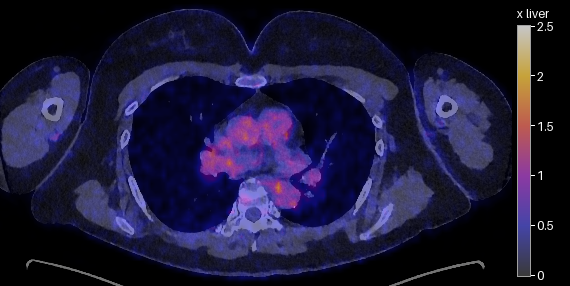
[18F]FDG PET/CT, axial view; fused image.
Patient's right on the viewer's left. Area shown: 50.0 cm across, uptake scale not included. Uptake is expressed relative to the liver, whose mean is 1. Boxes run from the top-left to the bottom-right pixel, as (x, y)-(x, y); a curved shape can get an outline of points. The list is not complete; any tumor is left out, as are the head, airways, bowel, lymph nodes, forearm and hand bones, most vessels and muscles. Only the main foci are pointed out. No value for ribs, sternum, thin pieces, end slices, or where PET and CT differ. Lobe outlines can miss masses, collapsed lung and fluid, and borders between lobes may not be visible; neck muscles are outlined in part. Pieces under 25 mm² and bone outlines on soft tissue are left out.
The slice passes through the chest.
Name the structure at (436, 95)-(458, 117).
Left humerus, about 0.2 x liver.
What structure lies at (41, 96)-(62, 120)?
Right humerus, about 0.3 x liver.
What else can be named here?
Sternum: (235, 75)-(265, 87)
Vertebrae (parts of two levels): (221, 187)-(282, 236) and (252, 242)-(256, 250); about 0.5 x liver
Lower lobe of the left lung: (282, 175)-(366, 226); about 0.3 x liver
Middle lobe of the right lung: (129, 123)-(198, 192); about 0.2 x liver
Left ribs: (345, 90)-(364, 103) and (372, 116)-(382, 127) and (375, 140)-(382, 155) and (354, 179)-(370, 213) and (269, 203)-(278, 216)
Left scapula: (361, 205)-(392, 238)
Right scapula: (118, 219)-(132, 232)
Upper lobe of the left lung: (262, 78)-(375, 178); about 0.2 x liver
Left paraspinal muscles: (260, 231)-(299, 250); about 0.3 x liver
Lower lobe of the right lung: (143, 176)-(241, 232); about 0.2 x liver
Right paraspinal muscles: (212, 230)-(250, 250); about 0.4 x liver
Pulmonary artery: (258, 108)-(290, 143) and (203, 153)-(254, 172); about 1.0 x liver
Aorta: (227, 116)-(258, 146) and (273, 182)-(300, 209); about 1.0 x liver
Right ribs: (151, 77)-(176, 90) and (126, 102)-(137, 115) and (121, 130)-(130, 149) and (129, 177)-(151, 220) and (229, 203)-(237, 221)
Upper lobe of the right lung: (130, 76)-(252, 152); about 0.2 x liver